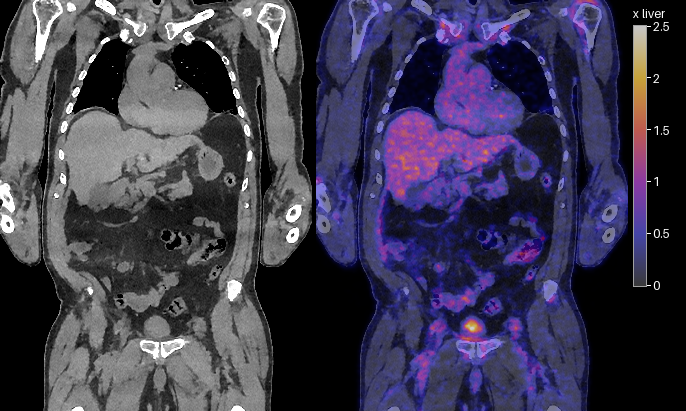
FDG PET/CT, coronal slice; left: CT; right: fused PET/CT.
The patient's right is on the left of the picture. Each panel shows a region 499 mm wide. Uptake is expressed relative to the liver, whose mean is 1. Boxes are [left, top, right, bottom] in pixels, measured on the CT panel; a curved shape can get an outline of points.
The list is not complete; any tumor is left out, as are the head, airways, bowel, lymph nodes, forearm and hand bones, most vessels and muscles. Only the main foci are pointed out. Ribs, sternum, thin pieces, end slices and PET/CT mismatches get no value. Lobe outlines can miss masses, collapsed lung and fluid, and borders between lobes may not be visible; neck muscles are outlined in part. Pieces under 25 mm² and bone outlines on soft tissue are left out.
The plane lies in the middle of the trunk.
[{"structure": "urinary bladder", "location": "[145, 316, 169, 338]", "uptake": "peak over 2.5 x liver, where the scale ends"}, {"structure": "gallbladder", "location": "[88, 181, 106, 206]", "uptake": "mean uptake 0.4 times the liver's"}, {"structure": "liver", "location": "[65, 110, 199, 203]", "uptake": "here 1.0 times the whole liver's mean"}, {"structure": "right middle lobe", "location": "[73, 84, 120, 113]", "uptake": "mean uptake 0.1 times the liver's"}, {"structure": "left upper lobe", "location": "[172, 40, 237, 113]", "uptake": "mean uptake 0.1 times the liver's"}, {"structure": "right upper lobe", "location": "[83, 39, 128, 83]", "uptake": "mean uptake 0.1 times the liver's"}, {"structure": "pancreas", "location": "[119, 177, 150, 204] and [169, 175, 192, 199]", "uptake": "mean uptake 0.5 times the liver's"}, {"structure": "stomach", "location": "[196, 140, 223, 179]", "uptake": "mean uptake 0.4 times the liver's"}, {"structure": "left thyroid lobe", "location": "[161, 5, 170, 15] and [157, 6, 159, 11]"}, {"structure": "right thyroid lobe", "location": "[142, 1, 156, 15]", "uptake": "mean uptake 0.3 times the liver's"}, {"structure": "myocardium", "location": "[159, 89, 207, 133]", "uptake": "mean uptake 0.4 times the liver's"}, {"structure": "right atrium", "location": "[117, 85, 145, 126]", "uptake": "mean uptake 0.8 times the liver's"}, {"structure": "left ventricle", "location": "[168, 94, 201, 126]", "uptake": "mean uptake 0.7 times the liver's"}, {"structure": "right ventricle", "location": "[146, 106, 172, 133]", "uptake": "mean uptake 0.8 times the liver's"}, {"structure": "aorta", "location": "[127, 44, 154, 101]", "uptake": "mean uptake 0.8 times the liver's"}, {"structure": "left external iliac or femoral artery", "location": "[197, 317, 206, 331]"}, {"structure": "right external iliac or femoral artery", "location": "[113, 320, 123, 334]"}, {"structure": "left external iliac or femoral vein", "location": "[193, 322, 201, 338]"}, {"structure": "right external iliac or femoral vein", "location": "[119, 329, 128, 348]"}, {"structure": "portal and splenic vein", "location": "[140, 179, 155, 193] and [126, 159, 134, 166] and [159, 184, 170, 190]"}, {"structure": "pulmonary artery", "location": "[152, 64, 173, 93]", "uptake": "mean uptake 0.8 times the liver's"}, {"structure": "left iliopsoas", "location": "[212, 290, 231, 355]", "uptake": "mean uptake 0.2 times the liver's"}, {"structure": "right iliopsoas", "location": "[88, 305, 105, 346]", "uptake": "mean uptake 0.2 times the liver's"}, {"structure": "left pubic bone", "location": "[161, 339, 184, 358]", "uptake": "mean uptake 0.7 times the liver's"}, {"structure": "left ilium", "location": "[227, 279, 240, 299]", "uptake": "mean uptake 0.3 times the liver's"}, {"structure": "right pubic bone", "location": "[140, 339, 157, 358]", "uptake": "mean uptake 0.5 times the liver's"}, {"structure": "right ilium", "location": "[86, 286, 90, 293]"}, {"structure": "left clavicle", "location": "outline 208,7 213,9 211,15 184,26 172,38 169,38 166,30 168,21 179,24 180,22 191,20 198,12", "uptake": "mean uptake 0.2 times the liver's"}, {"structure": "right clavicle", "location": "[95, 0, 114, 13] and [126, 19, 145, 34]", "uptake": "mean uptake 0.4 times the liver's"}, {"structure": "left femur", "location": "[230, 404, 245, 410]"}, {"structure": "right femur", "location": "[70, 405, 83, 410]"}, {"structure": "left humerus", "location": "[257, 1, 284, 49]", "uptake": "mean uptake 0.3 times the liver's"}, {"structure": "right humerus", "location": "[32, 0, 62, 63]", "uptake": "mean uptake 0.2 times the liver's"}, {"structure": "left scapula", "location": "[243, 6, 249, 14]"}, {"structure": "right scapula", "location": "[67, 1, 75, 9]"}, {"structure": "right ribs", "location": "[120, 29, 130, 40] and [101, 37, 109, 43] and [89, 55, 95, 61] and [79, 70, 85, 80] and [72, 87, 79, 95] and [66, 104, 72, 113] and [61, 121, 67, 131] and [59, 150, 62, 160] and [60, 174, 64, 183] and [54, 194, 57, 198]"}, {"structure": "left ribs", "location": "[183, 29, 193, 43] and [206, 40, 213, 46] and [221, 56, 228, 64] and [229, 71, 234, 80] and [232, 89, 238, 98] and [237, 107, 243, 116] and [244, 125, 248, 135] and [247, 151, 250, 160] and [242, 180, 246, 190]"}]
On PET there is increased uptake at [150, 324, 159, 330], in or next to the urinary bladder (peak over 2.5 x liver, where the scale ends).